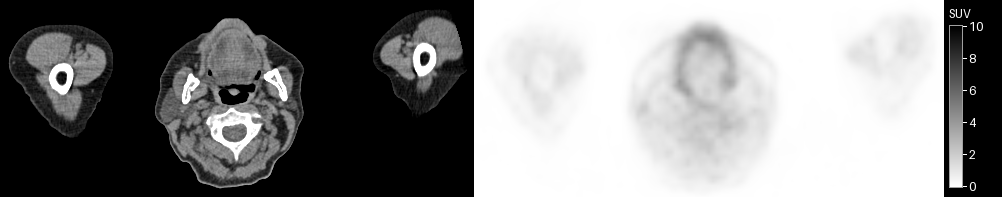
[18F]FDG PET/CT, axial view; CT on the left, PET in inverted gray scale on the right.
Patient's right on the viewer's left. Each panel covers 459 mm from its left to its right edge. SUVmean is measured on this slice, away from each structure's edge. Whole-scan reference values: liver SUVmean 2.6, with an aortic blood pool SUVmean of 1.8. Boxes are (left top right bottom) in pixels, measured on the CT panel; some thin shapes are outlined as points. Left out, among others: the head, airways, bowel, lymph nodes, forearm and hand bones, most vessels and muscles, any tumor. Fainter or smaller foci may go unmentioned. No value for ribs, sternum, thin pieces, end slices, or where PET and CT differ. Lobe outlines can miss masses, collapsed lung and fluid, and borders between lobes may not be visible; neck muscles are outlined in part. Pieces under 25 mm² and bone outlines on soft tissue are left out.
Level of the upper cervical spine.
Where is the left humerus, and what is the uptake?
At (413 42 435 75); SUVmean about 0.8.
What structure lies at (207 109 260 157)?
Cervical vertebra, SUVmean about 2.0.
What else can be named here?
Right humerus: (49 63 72 94); SUVmean about 0.8
There is a focus of increased uptake at the level of the upper neck, over 4 cm in front of the spine, near the midline (peak SUV 4.7 in this picture), at (209 31 251 52). A focus of increased uptake lies at the level of the upper neck, right of the midline, in front of the spine, at (204 79 214 94); peak SUV 4.0 in this picture.